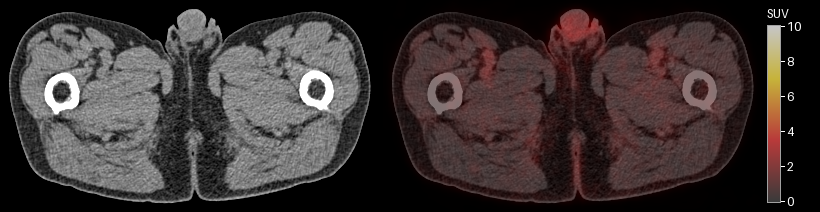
18F-FDG PET/CT, axial slice; CT on the left, PET fused with CT on the right.
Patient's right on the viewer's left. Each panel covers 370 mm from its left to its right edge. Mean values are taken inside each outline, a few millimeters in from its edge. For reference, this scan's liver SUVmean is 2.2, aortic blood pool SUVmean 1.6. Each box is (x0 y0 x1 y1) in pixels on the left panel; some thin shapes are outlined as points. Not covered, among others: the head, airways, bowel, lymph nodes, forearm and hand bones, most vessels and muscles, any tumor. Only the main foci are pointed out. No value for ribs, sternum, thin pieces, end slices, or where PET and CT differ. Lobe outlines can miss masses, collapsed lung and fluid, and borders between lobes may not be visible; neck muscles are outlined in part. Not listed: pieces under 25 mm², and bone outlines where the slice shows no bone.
Level of the upper thighs, below the pelvic bones.
On this slice:
Left gluteus maximus: (230 120 335 185); SUVmean 0.5
Right gluteus maximus: (44 127 158 188); SUVmean 0.5
Left femur: (299 70 333 109); SUVmean 0.7
Right femur: (44 73 78 113); SUVmean 0.6